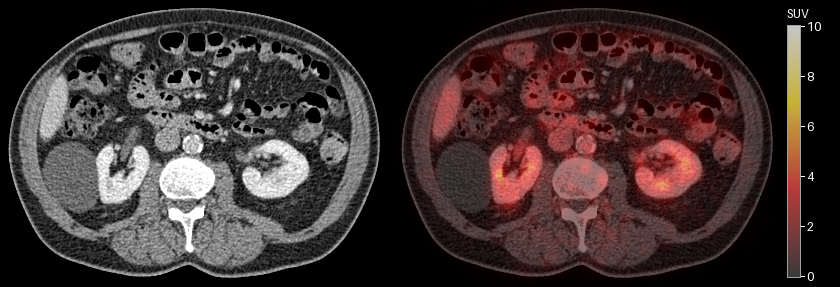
[18F]FDG PET/CT, axial slice; left: CT; right: fused PET/CT.
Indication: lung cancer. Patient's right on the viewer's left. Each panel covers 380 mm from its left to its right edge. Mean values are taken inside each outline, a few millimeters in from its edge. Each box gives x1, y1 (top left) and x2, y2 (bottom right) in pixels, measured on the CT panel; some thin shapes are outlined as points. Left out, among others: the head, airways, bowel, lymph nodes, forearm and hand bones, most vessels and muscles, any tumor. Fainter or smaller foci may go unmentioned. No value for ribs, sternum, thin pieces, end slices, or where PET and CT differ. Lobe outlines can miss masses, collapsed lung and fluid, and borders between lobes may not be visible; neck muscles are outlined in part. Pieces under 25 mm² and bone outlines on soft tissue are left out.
Abdominal level.
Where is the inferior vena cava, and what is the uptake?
At x1=154 y1=128 x2=179 y2=150; SUVmean 2.3.
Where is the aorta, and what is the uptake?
At x1=182 y1=134 x2=202 y2=152; SUVmean 2.5.
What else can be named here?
Vertebra: x1=160 y1=159 x2=213 y2=198 and outline 194,208 201,208 202,217 192,222 190,231 192,250 188,250 185,227 181,221 170,217 170,211 178,210 187,215; SUVmean 1.6
Right psoas: x1=139 y1=165 x2=158 y2=209; SUVmean 1.1
Right deep back muscles: x1=116 y1=221 x2=182 y2=261; SUVmean 0.8
Right kidney: x1=96 y1=145 x2=149 y2=203; SUVmean 3.4
Liver: x1=40 y1=76 x2=67 y2=140; SUVmean 2.4
Left psoas: x1=217 y1=164 x2=232 y2=204; SUVmean 0.7
Left deep back muscles: x1=196 y1=216 x2=259 y2=263; SUVmean 0.8
Left kidney: x1=242 y1=139 x2=309 y2=198; SUVmean 3.4
Increased uptake in or close to the left kidney lies at x1=261 y1=181 x2=275 y2=189 and x1=286 y1=157 x2=296 y2=172; highest among them: peak SUV 5.0 in this picture. Increased uptake in or close to the right kidney lies at x1=102 y1=168 x2=111 y2=185 and x1=132 y1=162 x2=141 y2=176; highest among them: peak SUV 5.7 in this picture.